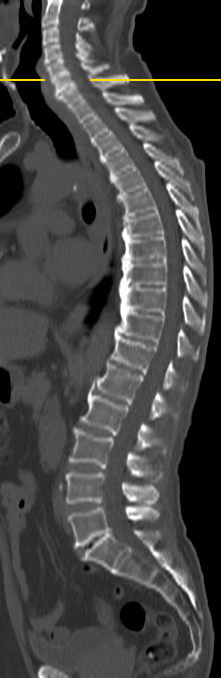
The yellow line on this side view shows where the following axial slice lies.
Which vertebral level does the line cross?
The line runs through the body of C6.
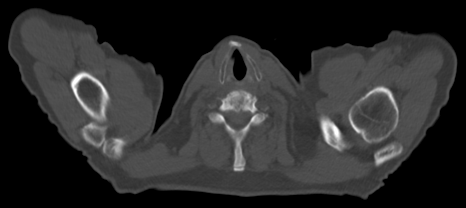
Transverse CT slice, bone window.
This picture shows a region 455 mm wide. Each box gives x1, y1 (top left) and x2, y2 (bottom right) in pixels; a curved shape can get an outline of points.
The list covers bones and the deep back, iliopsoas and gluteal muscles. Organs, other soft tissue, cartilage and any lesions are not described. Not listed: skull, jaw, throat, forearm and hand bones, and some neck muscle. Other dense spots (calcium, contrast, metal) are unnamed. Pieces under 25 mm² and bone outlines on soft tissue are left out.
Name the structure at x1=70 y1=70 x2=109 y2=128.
Right humerus.
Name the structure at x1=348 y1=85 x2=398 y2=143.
Left humerus.
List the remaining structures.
C6 vertebra: x1=219 y1=93 x2=256 y2=112
Right clavicle: x1=103 y1=139 x2=125 y2=157
Left scapula: x1=375 y1=141 x2=401 y2=164
Left deep back muscles (part): x1=245 y1=137 x2=270 y2=167
Right deep back muscles (part): x1=201 y1=131 x2=227 y2=164
Part of C7: outline 211,113 222,116 228,127 235,131 242,130 255,114 267,114 264,121 248,126 239,143 244,159 242,170 234,170 234,140 222,122 212,122 208,118
Part of C5: x1=234 y1=91 x2=245 y2=93
Left clavicle: x1=320 y1=116 x2=352 y2=152
Right scapula: x1=82 y1=123 x2=106 y2=146